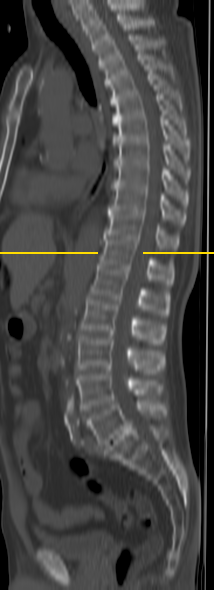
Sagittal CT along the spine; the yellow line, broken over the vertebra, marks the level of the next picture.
The line runs through the body of T12.
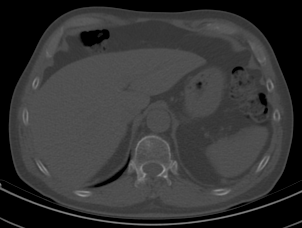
Axial CT, bone window.
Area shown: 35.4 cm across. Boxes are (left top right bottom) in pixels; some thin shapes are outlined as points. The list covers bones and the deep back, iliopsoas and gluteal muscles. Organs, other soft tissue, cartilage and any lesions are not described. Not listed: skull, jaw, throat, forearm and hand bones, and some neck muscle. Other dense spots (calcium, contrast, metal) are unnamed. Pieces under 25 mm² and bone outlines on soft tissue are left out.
On this slice:
- T12 vertebra: (133 135 171 186)
- Left 8th rib: (266 79 273 91)
- Left 9th rib: (274 110 279 120)
- Left 10th rib: (256 156 269 171)
- Left 11th rib: (212 189 230 194)
- Left 12th rib: (171 162 176 173)
- Right 8th rib: (32 77 38 88)
- Right 9th rib: (22 109 27 124)
- Right 10th rib: (36 160 48 175)
- Right 11th rib: (74 191 91 196)
- Right 12th rib: (128 162 133 173)
- Left deep back muscles: (158 182 208 205)
- Right deep back muscles: (98 181 147 203)